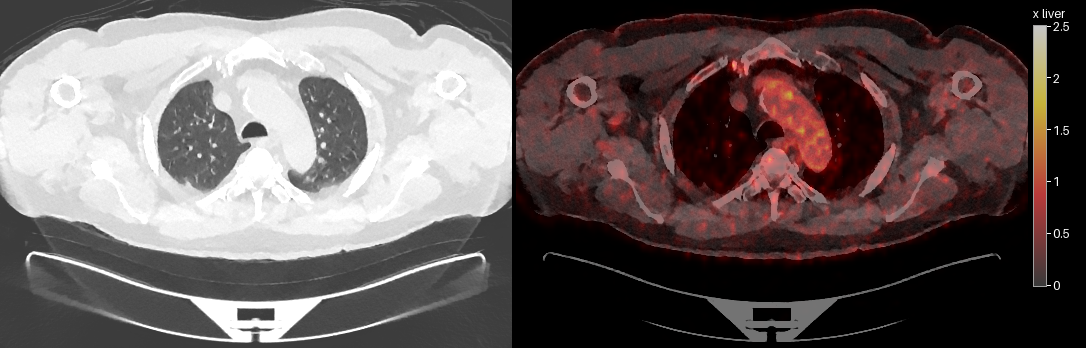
18F-FDG PET/CT, axial view (lung window); left: CT; right: fused PET/CT.
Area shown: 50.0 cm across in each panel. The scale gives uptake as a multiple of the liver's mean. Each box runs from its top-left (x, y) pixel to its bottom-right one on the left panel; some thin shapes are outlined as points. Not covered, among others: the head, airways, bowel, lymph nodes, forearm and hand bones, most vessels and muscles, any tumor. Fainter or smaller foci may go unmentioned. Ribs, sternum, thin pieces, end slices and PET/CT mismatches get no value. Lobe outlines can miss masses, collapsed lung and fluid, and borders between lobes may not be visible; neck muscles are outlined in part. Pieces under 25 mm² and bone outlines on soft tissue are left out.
Thoracic level.
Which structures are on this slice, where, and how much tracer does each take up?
| Structure | Location | Uptake |
|---|---|---|
| upper lobe of the left lung | (288, 73) to (369, 194) | about 0.2 x liver |
| upper lobe of the right lung | (156, 76) to (249, 192) | about 0.2 x liver |
| aorta | (245, 81) to (315, 169) | about 0.8 x liver |
| left paraspinal muscles | (263, 196) to (297, 223) | about 0.3 x liver |
| right paraspinal muscles | (215, 194) to (253, 223) | about 0.3 x liver |
| left humerus | (436, 69) to (466, 98) | about 0.3 x liver |
| right humerus | (50, 75) to (80, 106) | about 0.3 x liver |
| left scapula | outline (416, 158) (427, 162) (426, 171) (404, 185) (397, 201) (386, 214) (377, 220) (371, 220) (371, 216) (384, 210) (396, 197) (410, 165) | about 0.4 x liver |
| right scapula | outline (100, 159) (108, 164) (112, 178) (128, 206) (133, 212) (143, 216) (145, 221) (133, 217) (127, 211) (111, 183) (93, 175) (90, 165) | about 0.4 x liver |
| sternum | (226, 36) to (285, 71) | - |
| vertebrae (parts of two levels) | (241, 148) to (276, 172) and (228, 176) to (253, 200) and (264, 176) to (274, 186) and (272, 187) to (290, 203) and (252, 191) to (262, 220) | about 0.5 x liver |
| right ribs | outline (203, 60) (205, 66) (199, 72) (171, 90) (171, 85) (184, 70) and (144, 122) to (159, 175) and outline (239, 167) (242, 173) (223, 197) (218, 197) (203, 205) (195, 204) (196, 200) (210, 195) (233, 179) | - |
| left ribs | (300, 51) to (320, 64) and (284, 59) to (296, 64) and (346, 74) to (370, 106) and outline (375, 145) (377, 145) (377, 155) (367, 178) (353, 192) (343, 195) and outline (278, 167) (280, 167) (280, 174) (286, 181) (287, 181) (292, 186) (293, 186) (298, 190) (302, 191) (302, 192) (304, 194) (305, 194) (305, 195) (307, 196) (309, 199) (310, 199) (310, 201) (311, 202) (313, 201) (314, 202) (318, 202) (319, 203) (316, 203) (312, 201) (311, 203) (308, 203) (307, 201) (301, 201) (299, 199) (296, 200) (292, 198) (288, 194) (285, 189) (277, 181) (275, 177) (275, 171) | - |